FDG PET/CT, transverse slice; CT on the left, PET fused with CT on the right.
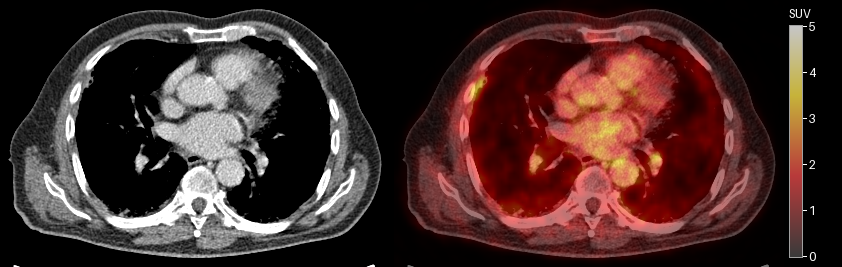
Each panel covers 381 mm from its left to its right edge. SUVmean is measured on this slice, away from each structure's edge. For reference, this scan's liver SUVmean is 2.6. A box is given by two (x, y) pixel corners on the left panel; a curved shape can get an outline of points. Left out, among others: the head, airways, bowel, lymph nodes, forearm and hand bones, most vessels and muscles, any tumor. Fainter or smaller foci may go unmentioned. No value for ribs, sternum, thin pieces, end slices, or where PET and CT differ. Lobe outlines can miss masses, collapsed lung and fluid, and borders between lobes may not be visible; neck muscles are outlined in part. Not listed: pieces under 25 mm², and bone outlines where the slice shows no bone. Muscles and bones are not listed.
The slice passes through the chest.
Anatomy and uptake:
- Lower lobe of the left lung: (228, 159)-(323, 217); mean SUV 1.0, well below the liver
- Lower lobe of the right lung: (83, 142)-(187, 208); mean SUV 1.2, below the liver
- Middle lobe of the right lung: (76, 42)-(178, 167); mean SUV 0.9, well below the liver
- Upper lobe of the left lung: (242, 36)-(329, 167); mean SUV 1.0, well below the liver
- Upper lobe of the right lung: (137, 40)-(193, 62)
- Heart muscle: (239, 76)-(284, 124); mean SUV 1.8, below the liver
- Left atrium: (180, 112)-(239, 153); mean SUV 2.6, similar to the liver
- Right atrium: (162, 68)-(184, 104); mean SUV 1.8, below the liver
- Right ventricle: (208, 49)-(261, 87); mean SUV 2.2, below the liver
- Aorta: (177, 74)-(221, 105) and (216, 159)-(244, 185); mean SUV 2.4, similar to the liver